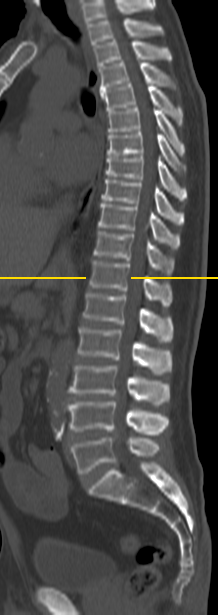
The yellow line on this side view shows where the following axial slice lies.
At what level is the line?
Level: T12.
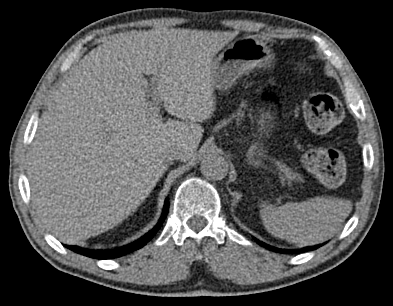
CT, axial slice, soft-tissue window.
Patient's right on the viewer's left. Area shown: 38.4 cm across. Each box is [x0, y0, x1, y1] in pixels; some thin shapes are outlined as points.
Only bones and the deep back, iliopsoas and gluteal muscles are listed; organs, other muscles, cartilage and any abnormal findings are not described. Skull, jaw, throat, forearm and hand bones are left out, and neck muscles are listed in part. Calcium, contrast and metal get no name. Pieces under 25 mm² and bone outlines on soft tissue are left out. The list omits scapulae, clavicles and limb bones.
Structures:
T12: [172, 178, 223, 244]
Left rib 8: [351, 101, 363, 115]
Left rib 9: [363, 144, 373, 166]
Left rib 10: [341, 216, 357, 237]
Left rib 11: [291, 253, 313, 263]
Left rib 12: [219, 219, 251, 244]
Right rib 8: [24, 113, 37, 141]
Right rib 9: [20, 175, 28, 201]
Right rib 10: [46, 235, 63, 252]
Right rib 11: [97, 261, 116, 269]
Right rib 12: [155, 219, 175, 244]
Left paraspinal muscles: [204, 242, 280, 280]
Right paraspinal muscles: [123, 242, 193, 280]